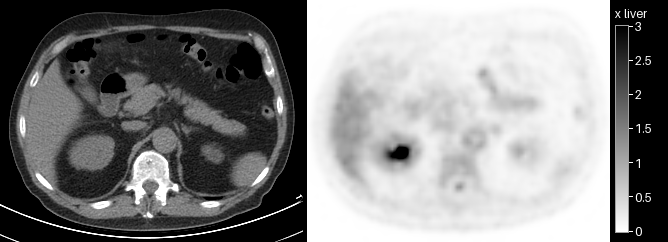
[18F]FDG PET/CT, axial slice; left: CT; right: PET, darker meaning more uptake.
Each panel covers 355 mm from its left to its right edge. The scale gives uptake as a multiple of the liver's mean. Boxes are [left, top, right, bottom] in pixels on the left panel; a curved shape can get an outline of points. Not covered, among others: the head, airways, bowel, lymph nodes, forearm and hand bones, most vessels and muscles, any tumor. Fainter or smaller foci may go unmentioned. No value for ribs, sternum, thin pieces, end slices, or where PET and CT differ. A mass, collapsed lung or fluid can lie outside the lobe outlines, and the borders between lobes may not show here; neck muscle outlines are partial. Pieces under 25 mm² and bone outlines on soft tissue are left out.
Abdomen.
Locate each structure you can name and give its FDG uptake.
On this slice:
Left adrenal: [181, 124, 197, 136]
Gallbladder: [79, 84, 96, 101]
Left kidney: [202, 146, 221, 161]
Right kidney: [70, 136, 114, 169]; about 2.2 x liver
Liver: [26, 60, 83, 182]; mean uptake on this slice 1.0 times the whole liver's mean
Pancreas: outline 152,83 159,84 166,93 166,84 171,84 172,88 179,88 187,95 205,102 213,110 220,111 222,118 243,124 246,127 244,135 225,135 216,131 211,124 189,118 184,113 185,105 168,95 140,106 139,109 145,113 134,114 124,108 125,102 133,96 135,89; about 0.4 x liver
Spleen: [231, 152, 266, 186]
Stomach with its contents: [124, 73, 147, 87]
Aorta: [152, 128, 177, 152]; about 0.8 x liver
IVC: [121, 120, 145, 129]
Portal or splenic vein: [140, 102, 155, 111]
Left paraspinal muscles: [157, 198, 201, 215]; about 0.3 x liver
Right paraspinal muscles: [102, 197, 143, 215]; about 0.3 x liver
Vertebra: [131, 152, 171, 204]; about 0.8 x liver
Right ribs: [31, 77, 37, 86] and [20, 116, 24, 134] and [36, 173, 51, 188] and [91, 202, 109, 207]
Left ribs: [277, 97, 282, 112] and [253, 167, 268, 184] and [201, 202, 220, 206]
Increased uptake in or close to the right kidney lies at [80, 145, 102, 160]; peak above the display maximum of 3 x liver.